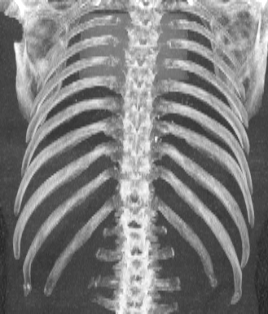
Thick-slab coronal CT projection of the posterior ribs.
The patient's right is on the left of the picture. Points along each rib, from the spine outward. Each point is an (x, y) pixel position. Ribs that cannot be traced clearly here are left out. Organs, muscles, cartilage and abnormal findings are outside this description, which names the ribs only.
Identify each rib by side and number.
Right 3rd rib: (117, 5) (96, 7)
Left 3rd rib: (175, 6) (196, 11)
Right 4th rib: (116, 20) (95, 22) (73, 33)
Left 4th rib: (174, 24) (194, 26)
Right 5th rib: (113, 40) (93, 41) (70, 51)
Left 5th rib: (172, 43) (192, 46) (211, 56)
Right 6th rib: (111, 60) (90, 62) (68, 70)
Left 6th rib: (169, 63) (189, 66) (209, 77)
Right 7th rib: (109, 81) (88, 82) (67, 92)
Left 7th rib: (167, 84) (188, 89) (208, 98)
Right 8th rib: (108, 103) (87, 104) (66, 115)
Left 8th rib: (166, 106) (187, 111) (207, 123)
Right 9th rib: (107, 127) (86, 132) (65, 143)
Left 9th rib: (165, 128) (186, 134) (207, 147)
Right 10th rib: (107, 149) (86, 161) (64, 174)
Left 10th rib: (165, 148) (185, 163) (206, 180)
Right 11th rib: (106, 174) (85, 191) (64, 209)
Left 11th rib: (164, 173) (185, 193) (206, 214)
Right 12th rib: (106, 209) (85, 232) (66, 256)
Left 12th rib: (164, 209) (185, 231)